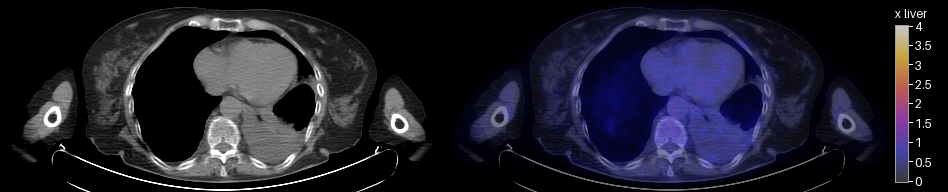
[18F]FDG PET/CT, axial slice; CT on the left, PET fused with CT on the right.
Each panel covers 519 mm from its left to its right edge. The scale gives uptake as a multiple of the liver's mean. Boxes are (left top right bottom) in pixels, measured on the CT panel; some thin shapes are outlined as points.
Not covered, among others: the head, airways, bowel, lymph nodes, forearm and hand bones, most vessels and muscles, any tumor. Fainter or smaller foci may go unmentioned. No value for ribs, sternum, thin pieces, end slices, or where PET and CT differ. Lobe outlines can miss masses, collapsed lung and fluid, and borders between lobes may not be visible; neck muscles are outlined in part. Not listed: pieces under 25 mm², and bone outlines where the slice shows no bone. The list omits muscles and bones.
The slice passes through the chest.
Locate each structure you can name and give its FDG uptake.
Lower lobe of the left lung at (273 85 314 130). The lower lobe of the right lung is at (132 73 219 161). The middle lobe of the right lung is at (133 27 227 88). Upper lobe of the left lung: outline 254,31 271,31 286,40 304,57 312,72 301,74 300,59 280,40 265,35 242,34 242,32. The heart muscle is at outline 270,44 282,46 289,51 295,60 296,70 291,84 278,99 267,105 258,105 247,95 262,100 275,93 290,70 287,57 278,50 266,50 242,76 240,85 236,77 256,51. Right atrium (192 49 234 94): about 0.7 x liver. Left ventricle (241 50 289 99): about 0.7 x liver. Right ventricle, (217 40 264 76), about 0.7 x liver. Aorta, (220 96 241 117), about 0.9 x liver.